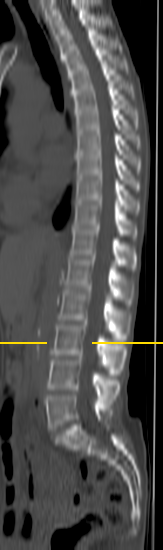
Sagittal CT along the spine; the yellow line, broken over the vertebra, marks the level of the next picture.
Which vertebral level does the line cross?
The line runs through the body of L3.
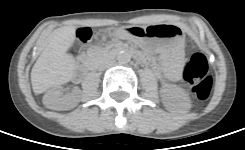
CT, axial slice, soft-tissue window.
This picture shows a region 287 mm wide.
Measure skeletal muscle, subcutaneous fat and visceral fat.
Subcutaneous fat: 52 cm²
Skeletal muscle: 93 cm², mean density 34 HU
Visceral fat: 20 cm²